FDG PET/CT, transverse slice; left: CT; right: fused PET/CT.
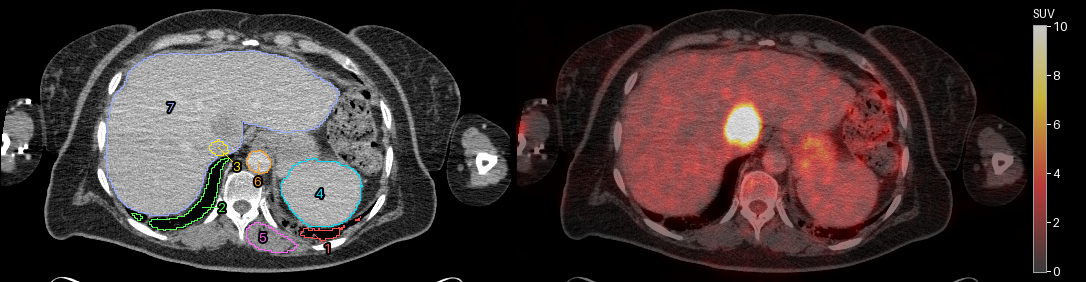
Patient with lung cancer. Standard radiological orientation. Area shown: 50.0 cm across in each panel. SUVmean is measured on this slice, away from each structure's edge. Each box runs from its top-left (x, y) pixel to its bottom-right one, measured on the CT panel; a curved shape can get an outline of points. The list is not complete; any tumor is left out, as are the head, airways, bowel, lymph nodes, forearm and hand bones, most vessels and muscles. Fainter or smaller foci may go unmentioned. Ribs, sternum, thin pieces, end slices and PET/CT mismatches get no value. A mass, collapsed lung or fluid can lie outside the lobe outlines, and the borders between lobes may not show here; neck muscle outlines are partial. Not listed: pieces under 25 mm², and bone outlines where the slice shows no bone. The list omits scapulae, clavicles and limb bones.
Lower chest and upper abdomen.
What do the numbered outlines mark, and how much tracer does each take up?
1: lower lobe of the left lung
2: lower lobe of the right lung, mean SUV 0.5, well below the liver
3: IVC
4: spleen, mean SUV 2.4, similar to the liver
5: left paraspinal muscles, mean SUV 0.7
6: aorta, mean SUV 2.1, similar to the liver
7: liver, mean SUV 2.1 outside the focus
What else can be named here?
Stomach with its contents: (258, 131) to (317, 177); mean SUV 3.6, above the liver
Right paraspinal muscles: (186, 221) to (236, 246); mean SUV 0.7
Vertebrae (parts of two levels): (223, 171) to (260, 217) and (228, 214) to (254, 238); mean SUV 3.1
Right ribs: (109, 73) to (120, 93) and (98, 122) to (105, 149) and (98, 170) to (110, 193) and (204, 199) to (223, 223) and (129, 219) to (165, 238)
Left ribs: (343, 59) to (356, 72) and (381, 101) to (390, 127) and (386, 147) to (391, 175) and (369, 196) to (384, 218) and (260, 200) to (276, 227) and (312, 239) to (344, 249)
There is a focus of increased uptake in the liver (peak above the display maximum of SUV 10), at (207, 100) to (246, 149).